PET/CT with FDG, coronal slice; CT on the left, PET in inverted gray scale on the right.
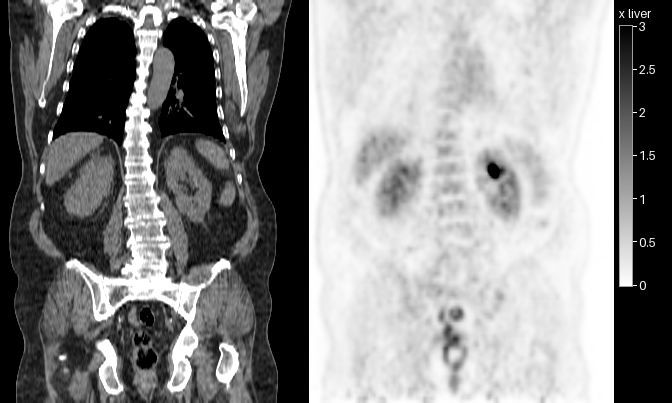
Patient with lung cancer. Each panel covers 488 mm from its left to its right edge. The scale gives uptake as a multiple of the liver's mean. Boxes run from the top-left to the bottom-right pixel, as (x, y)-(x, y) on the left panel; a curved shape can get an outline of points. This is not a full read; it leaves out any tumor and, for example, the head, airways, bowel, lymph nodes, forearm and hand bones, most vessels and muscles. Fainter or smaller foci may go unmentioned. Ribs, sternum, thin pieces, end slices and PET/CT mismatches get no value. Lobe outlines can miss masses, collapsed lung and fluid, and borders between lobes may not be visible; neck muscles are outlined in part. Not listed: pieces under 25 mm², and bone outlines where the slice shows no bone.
The plane lies in the back part of the trunk.
Left kidney, (166, 150)-(211, 221), mean uptake 1.6 times the liver's. Right kidney, (64, 153)-(113, 218), mean uptake 1.4 times the liver's. Liver (45, 131)-(102, 186): mean uptake on this slice 1.0 times the whole liver's mean. Left lower lobe (159, 59)-(224, 140): mean uptake 0.3 times the liver's. The right lower lobe is at (54, 59)-(135, 143), mean uptake 0.3 times the liver's. Left upper lobe (164, 19)-(214, 77): mean uptake 0.2 times the liver's. The right upper lobe is at (76, 19)-(135, 61), mean uptake 0.2 times the liver's. Spleen, (196, 141)-(228, 168) and (220, 181)-(234, 205), mean uptake 0.7 times the liver's. Aorta, (147, 47)-(173, 108), mean uptake 0.8 times the liver's. The left deep back muscles are at (158, 0)-(167, 5). Right deep back muscles: (128, 0)-(143, 11). Right gluteus maximus: (51, 344)-(56, 355). The left gluteus medius is at (202, 269)-(250, 343), mean uptake 0.3 times the liver's. The right gluteus medius is at (44, 269)-(90, 340), mean uptake 0.3 times the liver's. The left psoas is at (161, 194)-(187, 268), mean uptake 0.4 times the liver's. The left iliopsoas is at (188, 269)-(204, 283). The right psoas is at (105, 194)-(121, 265), mean uptake 0.4 times the liver's. Left hip bone outline (221, 259) (226, 259) (230, 268) (223, 268) (212, 283) (203, 286) (198, 294) (193, 321) (190, 322) (190, 327) (197, 337) (198, 343) (191, 355) (185, 356) (189, 362) (190, 374) (182, 390) (174, 390) (172, 393) (167, 386) (174, 371) (172, 350) (179, 340) (181, 331) (188, 324) (187, 319) (178, 311) (183, 284) (195, 287) (196, 284) (202, 284) (203, 281) (207, 281) (213, 266) (216, 266): mean uptake 0.5 times the liver's. Right ilium outline (70, 259) (76, 259) (81, 266) (88, 269) (93, 275) (97, 275) (98, 278) (100, 275) (102, 278) (102, 290) (110, 312) (110, 315) (107, 318) (103, 318) (102, 321) (97, 321) (95, 318) (92, 294) (88, 284) (77, 271) (67, 268) (66, 262) (69, 262): mean uptake 0.7 times the liver's. Right hip bone (95, 341)-(122, 393): mean uptake 0.6 times the liver's. Sacrum, (103, 278)-(180, 311), mean uptake 0.6 times the liver's. The left clavicle is at (211, 0)-(231, 11), mean uptake 0.3 times the liver's. The left femur is at (216, 344)-(238, 386), mean uptake 0.3 times the liver's. Left humerus (235, 0)-(256, 24): mean uptake 0.3 times the liver's. Right humerus at (41, 0)-(58, 5). Left scapula, outline (224, 9) (232, 9) (237, 21) (247, 25) (244, 37) (247, 96) (242, 115) (240, 84) (236, 71) (232, 37) (223, 27) (213, 27) (212, 24) (214, 12) (223, 12), mean uptake 0.5 times the liver's. The right scapula is at outline (59, 0) (81, 0) (82, 8) (80, 15) (74, 15) (73, 18) (66, 19) (55, 37) (50, 74) (44, 84) (44, 105) (40, 105) (39, 100) (43, 90) (42, 84) (48, 74) (53, 40) (53, 25) (48, 6) (55, 6), mean uptake 0.5 times the liver's. Vertebrae (parts of 18 levels) (146, 0)-(154, 2) and (164, 0)-(173, 8) and (139, 6)-(161, 15) and (128, 6)-(143, 24) and (154, 16)-(161, 30) and (139, 31)-(157, 46) and (139, 47)-(154, 58) and (137, 59)-(150, 74) and (137, 72)-(146, 86) and (133, 84)-(143, 99) and (130, 100)-(144, 111) and (128, 112)-(148, 127) and (125, 128)-(146, 143) and (125, 144)-(149, 158) and (125, 159)-(151, 177) and (125, 178)-(155, 196) and (126, 200)-(161, 221) and (128, 222)-(166, 240) and (131, 244)-(166, 261) and (122, 262)-(165, 280): mean uptake 0.7 times the liver's. Right ribs at (103, 6)-(127, 18) and (87, 16)-(94, 24) and (133, 28)-(138, 40) and (78, 28)-(84, 36) and (72, 44)-(77, 55) and (67, 62)-(72, 74) and (63, 81)-(67, 90) and (57, 103)-(61, 115) and (48, 131)-(51, 143) and (40, 166)-(43, 174) and (41, 203)-(43, 208). Left ribs: (174, 0)-(180, 5) and (167, 9)-(176, 18) and (194, 16)-(204, 27) and (159, 31)-(161, 40) and (208, 34)-(213, 43) and (213, 50)-(218, 61) and (215, 69)-(219, 77) and (216, 87)-(221, 99) and (218, 106)-(223, 118) and (223, 128)-(228, 136) and (230, 150)-(234, 158) and (238, 175)-(241, 183).
Increased uptake in or close to the left kidney lies at (178, 162)-(195, 177); peak above 3 times the liver's mean, the top of the scale. Increased uptake in or close to the right kidney lies at (94, 169)-(97, 171); peak uptake 2.2 times the liver's mean.
There is also increased uptake at (142, 337)-(149, 343), (136, 328)-(141, 336) and (136, 347)-(138, 349) (brightest of these: peak uptake 2.4 times the liver's mean).